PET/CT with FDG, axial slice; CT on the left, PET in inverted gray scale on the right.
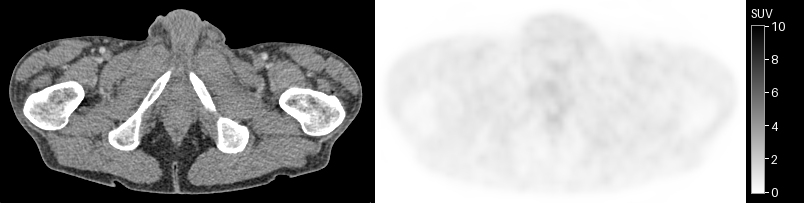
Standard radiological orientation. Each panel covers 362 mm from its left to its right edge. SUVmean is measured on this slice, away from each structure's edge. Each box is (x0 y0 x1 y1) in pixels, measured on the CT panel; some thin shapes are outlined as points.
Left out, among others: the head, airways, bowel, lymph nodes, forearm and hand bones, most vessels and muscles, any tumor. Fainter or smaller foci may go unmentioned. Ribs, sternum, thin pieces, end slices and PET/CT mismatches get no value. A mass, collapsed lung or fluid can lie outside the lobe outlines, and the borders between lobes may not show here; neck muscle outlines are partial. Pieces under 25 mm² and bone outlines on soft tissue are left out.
Pelvic level.
Left gluteus maximus, (191 138 315 183), SUVmean 0.7. The right gluteus maximus is at (48 135 158 180), SUVmean 0.6. Left iliopsoas (271 61 301 83): SUVmean 0.8. Right iliopsoas (68 58 95 80): SUVmean 0.8. Left ischium, (214 117 247 153), SUVmean 1.0. Left ischium and pubic bone at outline 190,72 203,83 215,109 213,114 208,113 202,105 191,82. Right inferior pubic (ischiopubic) ramus and ischium outline 167,72 169,77 163,90 141,115 137,145 130,150 111,145 108,134 139,110 153,84: SUVmean 1.0. The left femur is at (279 87 344 135), SUVmean 0.5. Right femur (24 81 83 129): SUVmean 0.5.